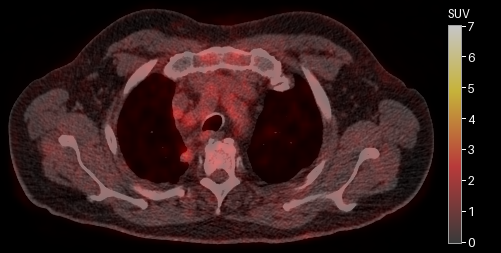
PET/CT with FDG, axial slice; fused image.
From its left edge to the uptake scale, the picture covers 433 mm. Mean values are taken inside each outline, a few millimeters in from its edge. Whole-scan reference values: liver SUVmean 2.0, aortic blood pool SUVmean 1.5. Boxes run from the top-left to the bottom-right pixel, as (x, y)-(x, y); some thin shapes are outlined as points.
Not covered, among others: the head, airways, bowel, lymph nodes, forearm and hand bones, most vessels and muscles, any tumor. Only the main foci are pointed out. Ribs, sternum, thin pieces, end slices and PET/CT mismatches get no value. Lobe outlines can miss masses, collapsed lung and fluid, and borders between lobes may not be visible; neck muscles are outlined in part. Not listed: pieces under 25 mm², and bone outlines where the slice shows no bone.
Lower neck and top of the chest.
Left upper lobe (249, 80)-(320, 182): SUVmean 0.5, well below the liver. Right upper lobe, (118, 75)-(186, 182), SUVmean 0.5, well below the liver. Left deep back muscles, (226, 188)-(259, 213), SUVmean 0.6. The right deep back muscles are at (180, 189)-(215, 213), SUVmean 0.7. Left scapula outline (365, 148) (376, 149) (378, 155) (359, 165) (341, 196) (345, 203) (359, 202) (358, 205) (345, 210) (328, 198) (315, 198) (288, 210) (285, 208) (285, 204) (294, 199) (326, 196) (338, 190) (350, 178): SUVmean 0.8. The right scapula is at outline (62, 135) (73, 137) (82, 164) (104, 186) (131, 198) (143, 198) (146, 205) (141, 207) (115, 196) (92, 199) (100, 192) (100, 187) (80, 165) (74, 149) (60, 143) (59, 137). The sternum is at (192, 47)-(251, 72). Vertebra (201, 144)-(239, 205): SUVmean 1.4. Right ribs: outline (153, 60) (155, 61) (148, 72) (125, 94) (124, 90) (131, 77) (138, 69) and (163, 61)-(180, 79) and (106, 127)-(116, 153) and (138, 188)-(183, 199). Left ribs at (261, 51)-(288, 91) and outline (305, 71) (316, 80) (325, 95) (329, 110) (327, 119) (318, 108) and (237, 159)-(240, 167) and (298, 162)-(323, 187).